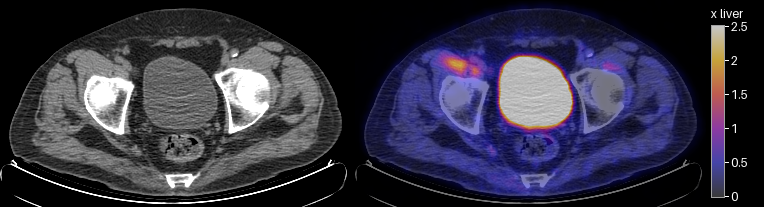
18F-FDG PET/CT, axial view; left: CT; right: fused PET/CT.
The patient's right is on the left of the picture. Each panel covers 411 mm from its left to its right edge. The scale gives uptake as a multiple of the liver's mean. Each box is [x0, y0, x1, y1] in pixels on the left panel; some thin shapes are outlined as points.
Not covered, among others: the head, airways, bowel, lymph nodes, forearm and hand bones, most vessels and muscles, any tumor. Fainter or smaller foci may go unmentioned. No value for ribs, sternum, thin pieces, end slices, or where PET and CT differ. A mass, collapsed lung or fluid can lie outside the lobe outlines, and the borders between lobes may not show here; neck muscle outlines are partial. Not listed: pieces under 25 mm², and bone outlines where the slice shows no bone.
Pelvic level.
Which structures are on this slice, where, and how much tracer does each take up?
| Structure | Location | Uptake |
|---|---|---|
| urinary bladder | [143, 56, 216, 122] | peak over 2.5 x liver, where the scale ends |
| left external iliac or femoral artery | [230, 49, 238, 56] | - |
| right external iliac or femoral artery | [115, 56, 123, 63] | - |
| left external iliac or femoral vein | [220, 54, 229, 65] | - |
| right external iliac or femoral vein | [122, 61, 131, 72] | - |
| left gluteus maximus | outline 311,119 315,123 315,134 312,143 307,147 255,162 223,178 209,180 204,177 221,159 251,144 281,135 | mean uptake 0.4 times the liver's |
| right gluteus maximus | outline 45,128 70,137 93,150 131,162 146,171 155,180 154,184 139,184 93,164 62,158 43,150 38,144 38,138 | mean uptake 0.4 times the liver's |
| left gluteus medius | [289, 81, 312, 123] | - |
| right gluteus medius | [40, 83, 72, 133] | mean uptake 0.4 times the liver's |
| left gluteus minimus | [275, 72, 292, 111] | mean uptake 0.3 times the liver's |
| right gluteus minimus | [64, 80, 93, 123] | mean uptake 0.4 times the liver's |
| left iliopsoas | [233, 47, 270, 68] | mean uptake 0.4 times the liver's |
| right iliopsoas | [75, 51, 123, 77] | mean uptake 1.2 times the liver's |
| left ilium and acetabulum | [216, 68, 267, 132] | mean uptake 0.2 times the liver's |
| right ilium and acetabulum | [84, 76, 132, 134] | mean uptake 0.3 times the liver's |
| sacrum | [159, 173, 199, 186] | - |
| left femur | [238, 72, 269, 105] | mean uptake 0.1 times the liver's |